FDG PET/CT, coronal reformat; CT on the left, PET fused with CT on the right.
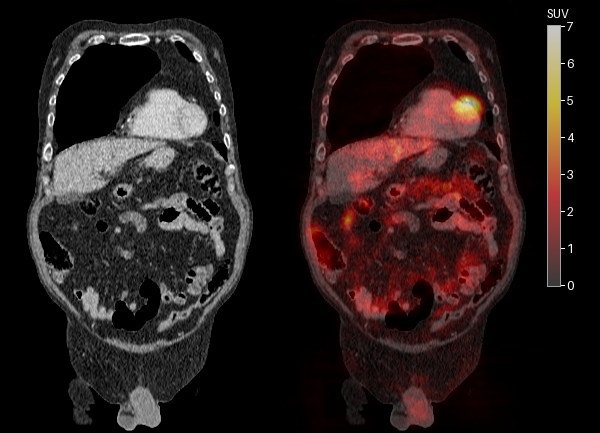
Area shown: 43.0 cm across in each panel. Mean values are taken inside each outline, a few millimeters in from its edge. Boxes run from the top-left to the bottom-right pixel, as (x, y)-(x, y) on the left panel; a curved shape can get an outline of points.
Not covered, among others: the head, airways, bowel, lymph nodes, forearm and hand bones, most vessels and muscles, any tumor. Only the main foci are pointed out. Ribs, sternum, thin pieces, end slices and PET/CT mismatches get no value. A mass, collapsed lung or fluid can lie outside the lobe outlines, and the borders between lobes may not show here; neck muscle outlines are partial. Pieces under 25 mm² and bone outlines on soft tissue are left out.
The plane lies in the front part of the trunk.
Outlined structures:
- Gallbladder: (57, 191)-(83, 203); mean SUV 0.3
- Liver: (54, 139)-(163, 196); mean SUV 1.6
- Lower lobe of the left lung: (214, 144)-(225, 158)
- Middle lobe of the right lung: (54, 97)-(126, 147); mean SUV 0.2
- Upper lobe of the left lung: (176, 43)-(192, 59)
- Upper lobe of the right lung: (57, 45)-(159, 100); mean SUV 0.2
- Stomach with its contents: (139, 146)-(173, 168) and (113, 184)-(131, 198); mean SUV 1.1
- Heart muscle: (173, 103)-(208, 138); mean SUV 2.6
- Left ventricle: (184, 111)-(203, 132); mean SUV 2.3
- Right ventricle: (129, 88)-(187, 140); mean SUV 1.5
- Sternum: (120, 34)-(147, 44)
- Right ribs: (70, 54)-(79, 65) and (56, 75)-(63, 83) and (50, 96)-(55, 104) and (48, 114)-(53, 125) and (43, 144)-(51, 160)
- Left ribs: (193, 52)-(200, 61) and (206, 73)-(212, 81) and (214, 92)-(219, 100) and (220, 105)-(224, 115) and (223, 135)-(229, 147) and (230, 165)-(233, 168)
There is increased uptake outside the named organs at (73, 217)-(76, 222) (SUV up to 4.5 here).